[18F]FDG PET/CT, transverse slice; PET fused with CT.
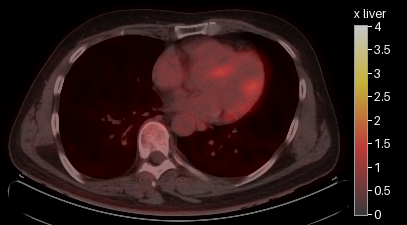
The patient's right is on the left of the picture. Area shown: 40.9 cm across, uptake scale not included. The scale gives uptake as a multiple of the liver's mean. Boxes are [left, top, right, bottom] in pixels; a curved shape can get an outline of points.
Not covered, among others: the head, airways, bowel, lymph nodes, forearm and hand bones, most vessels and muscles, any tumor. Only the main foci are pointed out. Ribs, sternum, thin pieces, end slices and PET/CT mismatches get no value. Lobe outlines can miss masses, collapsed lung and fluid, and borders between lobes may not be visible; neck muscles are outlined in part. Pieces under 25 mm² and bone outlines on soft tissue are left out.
Chest.
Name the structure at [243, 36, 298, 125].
Left upper lobe, mean uptake 0.2 times the liver's.
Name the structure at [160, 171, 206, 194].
Left deep back muscles, mean uptake 0.3 times the liver's.
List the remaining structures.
Right upper lobe: [126, 36, 139, 38]
Right middle lobe: [61, 37, 161, 102]; mean uptake 0.2 times the liver's
Left ribs: [280, 41, 295, 58] and [299, 80, 305, 100] and [286, 119, 297, 143] and [172, 150, 208, 179] and outline 274,158 272,164 261,174 245,183 236,185
Right deep back muscles: [123, 173, 151, 196]; mean uptake 0.3 times the liver's
Right lower lobe: [58, 93, 159, 178]; mean uptake 0.3 times the liver's
Left ventricle: [198, 61, 255, 111]; mean uptake 0.8 times the liver's
Right ventricle: [179, 40, 235, 69]; mean uptake 0.6 times the liver's
Right atrium: [151, 50, 183, 92]; mean uptake 0.7 times the liver's
Sternum: [176, 23, 207, 37]
Left atrium: [171, 91, 220, 119]; mean uptake 0.7 times the liver's
Aorta: [171, 114, 195, 136]; mean uptake 0.7 times the liver's
Left lower lobe: [178, 120, 288, 177]; mean uptake 0.3 times the liver's
Right ribs: [69, 47, 84, 62] and [54, 77, 63, 94] and [52, 114, 58, 136] and [60, 155, 82, 182]
Vertebra: [139, 122, 168, 157] and [140, 161, 174, 177]; mean uptake 0.8 times the liver's
Myocardium: outline 241,53 253,54 261,61 264,83 260,96 246,113 227,119 223,117 223,112 240,107 252,94 256,84 255,67 248,60 239,60 217,75 206,73 205,70; mean uptake 1.1 times the liver's